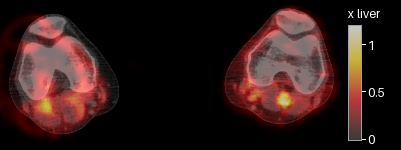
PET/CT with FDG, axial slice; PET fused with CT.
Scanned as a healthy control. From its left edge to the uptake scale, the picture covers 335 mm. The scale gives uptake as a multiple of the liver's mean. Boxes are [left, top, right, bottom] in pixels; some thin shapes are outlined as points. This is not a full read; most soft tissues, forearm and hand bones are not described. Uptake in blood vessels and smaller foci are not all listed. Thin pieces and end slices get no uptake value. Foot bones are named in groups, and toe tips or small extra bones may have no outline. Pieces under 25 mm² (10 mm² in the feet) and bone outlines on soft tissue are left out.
Knee region.
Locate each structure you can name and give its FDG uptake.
Outlined structures:
Left femur: [246, 30, 324, 93]; mean uptake 0.1 times the liver's
Right femur: [19, 36, 96, 99]; mean uptake 0.2 times the liver's
Left patella: [276, 11, 314, 33]; mean uptake 0.1 times the liver's
Right patella: [30, 16, 65, 37]; mean uptake 0.2 times the liver's
A focus of increased uptake lies in the right knee region, next to the right femur, at [44, 101, 49, 109]; peak uptake 0.9 times the liver's mean. Blood vessels and other physiologic uptake can look like this, as can disease.